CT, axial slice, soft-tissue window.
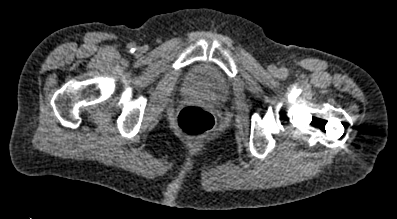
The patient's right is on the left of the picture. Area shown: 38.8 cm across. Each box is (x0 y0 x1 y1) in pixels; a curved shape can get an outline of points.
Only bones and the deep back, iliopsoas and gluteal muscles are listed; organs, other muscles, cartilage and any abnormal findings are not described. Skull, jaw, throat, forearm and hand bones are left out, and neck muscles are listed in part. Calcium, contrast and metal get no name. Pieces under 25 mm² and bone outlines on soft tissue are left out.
The slice passes through the pelvis.
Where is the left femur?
At (287 93 351 147) and (277 120 284 129).
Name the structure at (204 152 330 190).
Left gluteus maximus.
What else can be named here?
Right pubic bone: (174 38 206 70)
Right femur: (50 76 113 127)
Left ischium: (249 114 280 159)
Right ischium: (117 97 145 138)
Right gluteus maximus: (38 123 163 176)
Right iliopsoas: (90 46 120 68)
Left pubic bone: (209 38 236 76)
Left iliopsoas: (301 80 308 90)